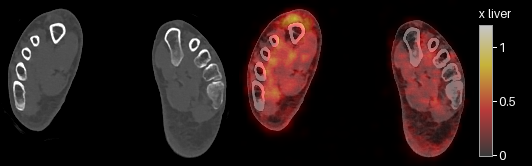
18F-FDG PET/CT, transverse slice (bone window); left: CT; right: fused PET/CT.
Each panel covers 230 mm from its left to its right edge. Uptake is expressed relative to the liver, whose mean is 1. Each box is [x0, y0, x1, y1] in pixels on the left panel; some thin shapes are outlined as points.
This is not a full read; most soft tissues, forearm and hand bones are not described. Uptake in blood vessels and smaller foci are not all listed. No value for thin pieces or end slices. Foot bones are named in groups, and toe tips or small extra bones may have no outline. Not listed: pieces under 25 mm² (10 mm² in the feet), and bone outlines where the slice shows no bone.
The slice passes through the ankles or feet.
Left metatarsals [188, 37, 224, 107] and [165, 26, 183, 65]: about 0.1 x liver. Right metatarsals, outline 32,34 38,34 40,41 31,48 31,58 26,62 23,82 25,107 19,110 13,95 13,79 22,46 29,44 and [49, 22, 66, 44], about 0.2 x liver.